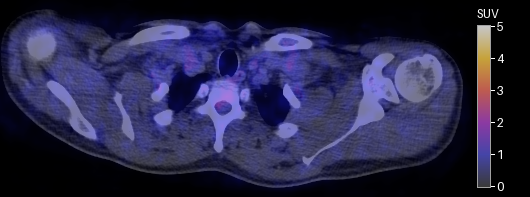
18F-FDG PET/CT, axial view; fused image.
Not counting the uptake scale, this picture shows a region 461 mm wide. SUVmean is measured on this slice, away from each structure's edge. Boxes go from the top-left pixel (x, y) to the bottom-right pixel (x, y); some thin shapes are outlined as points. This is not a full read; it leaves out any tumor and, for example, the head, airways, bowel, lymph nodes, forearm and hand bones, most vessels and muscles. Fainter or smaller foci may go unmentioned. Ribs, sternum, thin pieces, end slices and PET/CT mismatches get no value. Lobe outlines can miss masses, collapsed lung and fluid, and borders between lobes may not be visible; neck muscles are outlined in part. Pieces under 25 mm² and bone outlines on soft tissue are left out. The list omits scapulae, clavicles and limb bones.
Lower neck and top of the chest.
Outlined structures:
Left upper lobe: (260, 89) to (288, 122)
Right upper lobe: (171, 76) to (205, 107)
Left deep back muscles: (226, 122) to (256, 153); SUVmean 0.5
Right deep back muscles: (180, 116) to (214, 148); SUVmean 0.5
Vertebra: outline (232, 88) (237, 93) (237, 104) (244, 116) (232, 118) (223, 127) (220, 150) (216, 150) (215, 124) (208, 113) (196, 112) (195, 108) (205, 104) (213, 90); SUVmean 0.9
Right ribs: (152, 83) to (168, 101) and (197, 86) to (207, 95) and (155, 109) to (172, 124)
Left ribs: (283, 86) to (299, 107) and (242, 91) to (248, 100) and (275, 123) to (296, 136)